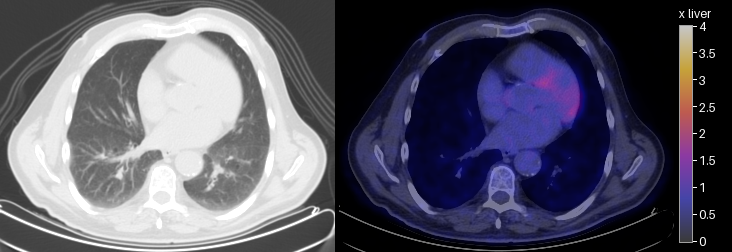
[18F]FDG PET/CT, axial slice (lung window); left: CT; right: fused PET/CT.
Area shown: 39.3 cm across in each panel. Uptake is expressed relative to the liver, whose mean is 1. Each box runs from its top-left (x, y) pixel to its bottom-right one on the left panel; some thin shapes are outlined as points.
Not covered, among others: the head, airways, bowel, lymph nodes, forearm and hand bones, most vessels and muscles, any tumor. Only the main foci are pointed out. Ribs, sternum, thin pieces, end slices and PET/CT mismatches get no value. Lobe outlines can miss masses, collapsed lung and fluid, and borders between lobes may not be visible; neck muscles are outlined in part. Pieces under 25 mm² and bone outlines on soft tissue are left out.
Thoracic level.
The left lower lobe is at (184, 139) to (269, 211), mean uptake 0.4 times the liver's. Right lower lobe (69, 131) to (161, 208): mean uptake 0.4 times the liver's. Right middle lobe (67, 39) to (165, 139): mean uptake 0.3 times the liver's. The left upper lobe is at outline (203, 31) (221, 32) (232, 37) (251, 60) (264, 99) (269, 144) (262, 141) (231, 143) (222, 139) (233, 129) (244, 110) (246, 96) (233, 63) (223, 50) (199, 34), mean uptake 0.3 times the liver's. Right upper lobe at (111, 39) to (148, 49). The myocardium is at (196, 63) to (240, 121), mean uptake 1.5 times the liver's. Left atrium (153, 106) to (217, 147): mean uptake 0.8 times the liver's. Right atrium, (138, 70) to (165, 120), mean uptake 0.8 times the liver's. The left ventricle is at (196, 80) to (227, 115). Right ventricle (166, 45) to (215, 84): mean uptake 0.7 times the liver's. The aorta is at (175, 150) to (201, 176) and (174, 85) to (192, 109). Left deep back muscles (164, 212) to (204, 228): mean uptake 0.4 times the liver's. The right deep back muscles are at (118, 209) to (155, 227), mean uptake 0.4 times the liver's. Left scapula at (284, 156) to (303, 178). Right scapula: (35, 146) to (59, 181). Sternum: (157, 22) to (189, 37). Vertebrae (parts of two levels), (144, 166) to (186, 215) and (157, 219) to (160, 227), mean uptake 0.6 times the liver's. Right ribs at (72, 77) to (78, 93) and (66, 108) to (70, 124) and (62, 144) to (68, 162) and (69, 183) to (96, 214). Left ribs: (258, 71) to (264, 88) and (268, 110) to (274, 129) and (265, 152) to (273, 176) and outline (253, 196) (253, 201) (241, 213) (226, 219) (216, 218) (237, 209).